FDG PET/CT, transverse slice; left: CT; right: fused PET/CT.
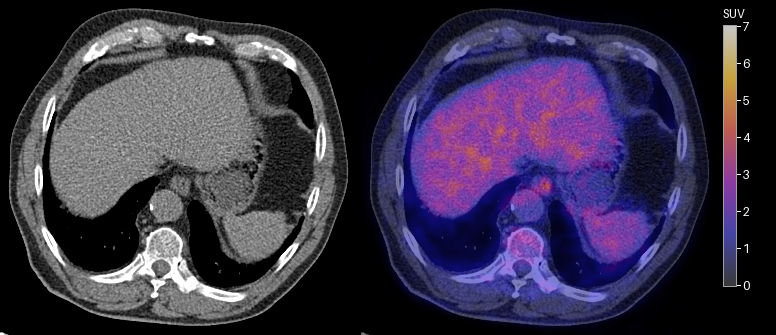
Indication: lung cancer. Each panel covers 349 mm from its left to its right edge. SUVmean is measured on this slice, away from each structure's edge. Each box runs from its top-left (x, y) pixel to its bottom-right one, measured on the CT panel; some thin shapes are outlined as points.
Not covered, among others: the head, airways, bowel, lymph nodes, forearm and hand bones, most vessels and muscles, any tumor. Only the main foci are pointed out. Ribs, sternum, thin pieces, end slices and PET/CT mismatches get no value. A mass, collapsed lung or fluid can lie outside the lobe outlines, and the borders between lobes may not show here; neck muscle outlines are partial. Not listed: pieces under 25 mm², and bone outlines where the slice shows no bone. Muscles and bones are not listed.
Lower chest and upper abdomen.
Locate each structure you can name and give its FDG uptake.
The liver is at (50, 57) to (245, 213), SUVmean 2.8. Left lower lobe, outline (193, 201) (208, 211) (223, 252) (246, 264) (274, 255) (302, 221) (291, 243) (260, 277) (240, 286) (215, 286) (204, 280) (193, 263) (190, 250) (192, 228) (187, 213), SUVmean 0.8, well below the liver. Right lower lobe outline (50, 128) (46, 168) (49, 183) (60, 206) (76, 216) (98, 218) (111, 210) (139, 182) (157, 179) (148, 200) (135, 214) (137, 244) (134, 254) (120, 266) (106, 270) (82, 269) (69, 260) (50, 232) (44, 204) (44, 153): SUVmean 0.9, well below the liver. The left upper lobe is at (290, 74) to (312, 126). Spleen, (224, 210) to (286, 258), SUVmean 2.4, similar to the liver. Stomach (201, 118) to (265, 213): SUVmean 1.7, below the liver. The aorta is at (150, 190) to (183, 221), SUVmean 1.9, below the liver. Inferior vena cava (139, 161) to (157, 177): SUVmean 2.6, similar to the liver.